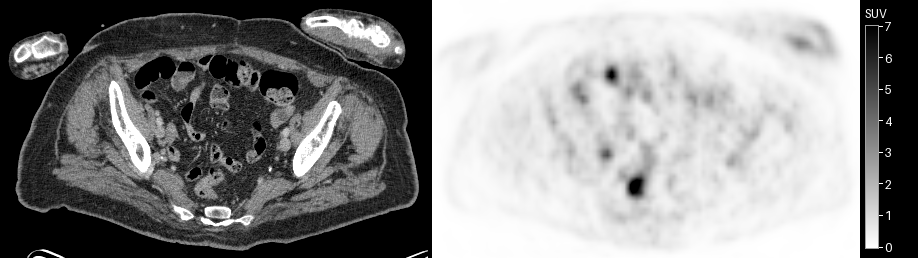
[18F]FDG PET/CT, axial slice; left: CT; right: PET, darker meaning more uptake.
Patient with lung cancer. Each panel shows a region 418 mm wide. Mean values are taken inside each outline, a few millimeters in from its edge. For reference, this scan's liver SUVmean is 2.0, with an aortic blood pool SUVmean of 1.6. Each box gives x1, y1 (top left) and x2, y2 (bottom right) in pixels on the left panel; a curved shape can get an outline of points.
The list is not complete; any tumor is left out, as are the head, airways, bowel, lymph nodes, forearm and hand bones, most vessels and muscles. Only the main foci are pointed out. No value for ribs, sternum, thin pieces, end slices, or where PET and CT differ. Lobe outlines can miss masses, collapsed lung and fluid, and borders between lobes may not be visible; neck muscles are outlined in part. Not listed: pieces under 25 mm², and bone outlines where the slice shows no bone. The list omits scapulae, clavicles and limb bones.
The slice passes through the pelvis.
Structures:
- Left iliac artery: x1=282 y1=128 x2=288 y2=136
- Right iliac artery: x1=156 y1=117 x2=161 y2=125
- Left iliac vein: x1=278 y1=135 x2=289 y2=150
- Right iliac vein: x1=155 y1=126 x2=165 y2=137
- Left gluteus maximus: x1=264 y1=172 x2=380 y2=220; mean SUV 0.5
- Right gluteus maximus: outline 65,155 101,164 139,188 157,195 174,212 174,222 166,224 129,203 62,179 58,168; mean SUV 0.5
- Left gluteus medius: outline 361,104 372,109 380,126 371,154 348,176 309,183 352,147 353,123 356,109; mean SUV 0.7
- Right gluteus medius: outline 82,84 92,86 92,127 124,161 129,171 106,157 85,156 70,142 67,131 70,106; mean SUV 0.7
- Left gluteus minimus: outline 349,101 357,108 345,142 325,165 316,167 335,136 341,109; mean SUV 0.7
- Right gluteus minimus: outline 99,81 106,86 109,116 126,149 124,153 113,145 99,125 96,113; mean SUV 0.6
- Left iliopsoas muscle: outline 332,84 337,84 337,96 326,106 311,131 295,142 289,134 289,118 303,114; mean SUV 0.9
- Right iliopsoas muscle: outline 115,72 120,72 132,94 151,109 154,128 149,136 141,134 125,108; mean SUV 0.9
- Left pelvic bone: outline 332,101 337,101 340,111 328,142 311,167 298,176 293,170 296,149 318,125; mean SUV 1.6
- Right pelvic bone: x1=110 y1=81 x2=151 y2=171; mean SUV 1.5
- Sacrum: x1=201 y1=206 x2=252 y2=225 and x1=175 y1=206 x2=192 y2=219; mean SUV 1.2
There is increased uptake at x1=196 y1=175 x2=212 y2=196, x1=174 y1=67 x2=184 y2=81 and x1=171 y1=151 x2=177 y2=156 (highest among them: peak above the display maximum of SUV 7).